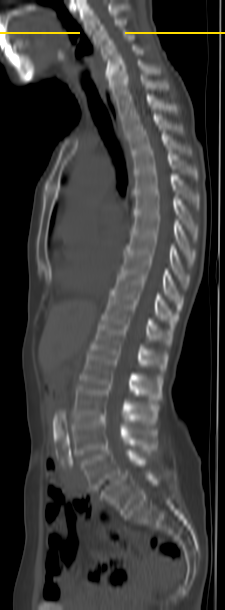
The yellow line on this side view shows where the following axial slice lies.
The slice is at C3.
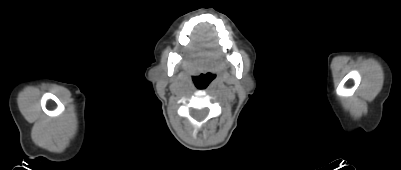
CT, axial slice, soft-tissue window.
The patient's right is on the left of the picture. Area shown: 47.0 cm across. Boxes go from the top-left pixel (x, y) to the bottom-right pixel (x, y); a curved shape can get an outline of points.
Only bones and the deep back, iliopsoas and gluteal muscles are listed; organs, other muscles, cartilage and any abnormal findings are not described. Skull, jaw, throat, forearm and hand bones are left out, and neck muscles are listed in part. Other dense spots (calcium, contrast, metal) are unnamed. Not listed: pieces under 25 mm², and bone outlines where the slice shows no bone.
Labeled structures:
Part of C2: (196, 91) to (204, 95)
C3: outline (206, 96) (210, 97) (211, 104) (217, 103) (220, 108) (217, 115) (206, 120) (210, 113) (209, 107) (190, 106) (187, 99) (184, 102) (178, 101) (182, 98) (204, 98)
Part of C4: outline (180, 107) (186, 108) (187, 114) (195, 121) (204, 121) (204, 136) (202, 135) (200, 127) (194, 134) (195, 126) (186, 115) (180, 115) (178, 113)
Left humerus: (337, 70) to (360, 95)
Right humerus: (41, 93) to (63, 116)